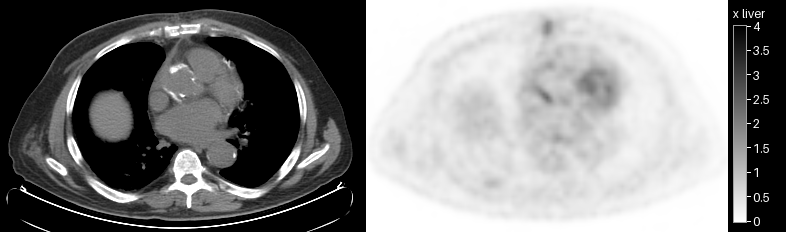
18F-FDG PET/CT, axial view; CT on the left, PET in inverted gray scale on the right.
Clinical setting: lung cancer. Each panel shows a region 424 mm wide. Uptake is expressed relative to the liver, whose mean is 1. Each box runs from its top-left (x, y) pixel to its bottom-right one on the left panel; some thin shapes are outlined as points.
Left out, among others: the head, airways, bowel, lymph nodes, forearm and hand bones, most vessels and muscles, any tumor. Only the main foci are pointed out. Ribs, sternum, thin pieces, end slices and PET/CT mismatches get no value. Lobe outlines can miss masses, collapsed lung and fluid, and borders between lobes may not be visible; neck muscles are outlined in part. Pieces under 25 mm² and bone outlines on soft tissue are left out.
Lower chest and upper abdomen.
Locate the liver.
At (95, 95) to (128, 136).
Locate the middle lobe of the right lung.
At (128, 86) to (149, 121) and (136, 53) to (163, 77).
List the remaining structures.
Left scapula: (298, 145) to (328, 167)
Right paraspinal muscles: (149, 191) to (184, 207); about 0.5 x liver
Left paraspinal muscles: (193, 191) to (228, 207); about 0.4 x liver
Upper lobe of the right lung: (73, 43) to (162, 124); about 0.3 x liver
Right atrium: (151, 82) to (157, 100)
Upper lobe of the left lung: outline (210, 37) (242, 40) (277, 59) (295, 90) (297, 108) (282, 107) (247, 120) (249, 112) (255, 108) (264, 81) (250, 60) (239, 54) (231, 44) (218, 44) (210, 41); about 0.2 x liver
Lower lobe of the left lung: (220, 108) to (299, 186); about 0.3 x liver
Vertebrae (parts of two levels): (161, 150) to (217, 194) and (187, 195) to (190, 206); about 0.8 x liver
Left ribs: (251, 40) to (279, 58) and (296, 84) to (305, 121) and outline (294, 151) (298, 151) (298, 154) (293, 165) (278, 180) (281, 167) and outline (204, 166) (227, 183) (256, 190) (259, 194) (250, 197) (224, 191) (202, 172)
Sternum: (169, 24) to (198, 35)
Right ribs: (95, 41) to (123, 59) and (67, 79) to (79, 114) and (68, 139) to (81, 164) and (92, 182) to (137, 201)
Aorta: (206, 140) to (236, 167) and (163, 72) to (187, 94); about 0.8 x liver
Right ventricle: (188, 49) to (221, 78); about 0.9 x liver
Left atrium: (163, 101) to (217, 139); about 0.9 x liver
Right scapula: (46, 158) to (67, 174)
Lower lobe of the right lung: (75, 116) to (176, 191); about 0.5 x liver
Heart muscle: (212, 76) to (241, 105); up to 2.1 x liver